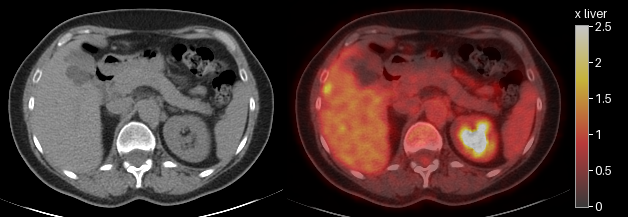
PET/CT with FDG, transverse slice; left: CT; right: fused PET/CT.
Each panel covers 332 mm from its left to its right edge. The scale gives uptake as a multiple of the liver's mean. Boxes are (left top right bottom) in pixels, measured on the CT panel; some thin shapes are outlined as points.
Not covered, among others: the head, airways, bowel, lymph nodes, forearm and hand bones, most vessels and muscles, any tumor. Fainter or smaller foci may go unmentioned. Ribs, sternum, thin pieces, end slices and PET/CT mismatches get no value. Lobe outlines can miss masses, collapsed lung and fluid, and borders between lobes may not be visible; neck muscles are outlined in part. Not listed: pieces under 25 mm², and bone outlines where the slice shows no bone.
Abdomen.
Structures:
- Left adrenal gland: (168 107 175 110)
- Gallbladder: (67 50 94 83); mean uptake 0.4 times the liver's
- Left kidney: (163 115 209 161); mean uptake 1.6 times the liver's
- Liver: (34 36 106 172); here 1.1 times the whole liver's mean
- Pancreas: outline 126,68 162,73 183,96 199,98 211,107 212,112 205,114 168,103 154,84 148,81 136,81 134,87 123,94 113,91 110,87 114,75; mean uptake 0.6 times the liver's
- Spleen: (214 84 248 158); mean uptake 0.8 times the liver's
- Stomach: (103 47 163 72); mean uptake 0.3 times the liver's
- Aorta: (137 100 159 122); mean uptake 0.8 times the liver's
- Inferior vena cava: (107 97 131 113); mean uptake 0.7 times the liver's
- Left deep back muscles: (144 169 196 192); mean uptake 0.4 times the liver's
- Right deep back muscles: (82 172 133 193); mean uptake 0.4 times the liver's
- Vertebrae (parts of two levels): (117 123 154 152) and (147 160 151 164) and (127 165 148 187); mean uptake 1.0 times the liver's
- Right ribs: (33 70 40 82) and (29 97 32 109) and (34 136 41 151) and (100 165 110 169) and (64 170 75 178)
- Left ribs: (240 69 246 80) and (250 98 254 109) and (237 137 246 152) and (165 162 176 166) and (200 169 212 176)
On PET there is increased uptake at (174 123 200 153), in or next to the left kidney (peak over 2.5 x liver, where the scale ends).